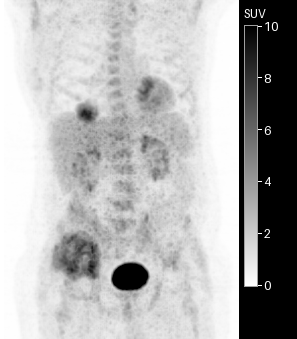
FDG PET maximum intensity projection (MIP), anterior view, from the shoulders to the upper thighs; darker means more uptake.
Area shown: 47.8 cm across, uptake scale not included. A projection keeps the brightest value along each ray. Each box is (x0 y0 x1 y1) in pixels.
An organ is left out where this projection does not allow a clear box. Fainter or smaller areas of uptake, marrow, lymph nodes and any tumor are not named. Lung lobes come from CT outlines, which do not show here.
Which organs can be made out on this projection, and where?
Heart, (103 67 178 119), SUV up to 7.1 here. Liver (48 111 150 198): around SUV 2.9 as projected. The spleen is at (146 110 192 159), around SUV 2.5 as projected. Left kidney, (132 125 174 185), SUV up to 7.0 here. Right kidney, (64 135 106 201), SUV up to 6.4 here. Bladder, (110 260 150 297), peak above the display maximum of SUV 10.
A focus of increased uptake lies in the lower chest or upper abdomen, right of the midline, at (75 102 98 125); SUV up to 8.9 here. Focal uptake in the lower neck, left of the midline, at (129 2 136 12): SUV up to 4.3 here.
There is also increased uptake at (52 230 101 281) on this projection (SUV up to 9.2 here).